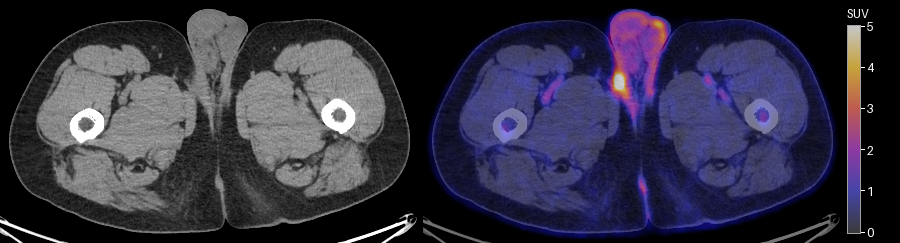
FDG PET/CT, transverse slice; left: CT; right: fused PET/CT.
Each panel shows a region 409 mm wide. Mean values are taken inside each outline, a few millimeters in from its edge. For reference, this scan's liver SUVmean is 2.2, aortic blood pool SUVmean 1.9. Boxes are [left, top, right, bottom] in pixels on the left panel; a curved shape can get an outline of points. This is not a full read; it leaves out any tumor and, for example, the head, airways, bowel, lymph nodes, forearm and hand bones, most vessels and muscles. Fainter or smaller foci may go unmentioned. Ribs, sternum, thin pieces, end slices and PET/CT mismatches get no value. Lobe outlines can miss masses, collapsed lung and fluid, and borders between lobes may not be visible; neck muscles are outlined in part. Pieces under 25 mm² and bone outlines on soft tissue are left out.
Level of the upper thighs, below the pelvic bones.
| Structure | Location | Uptake |
|---|---|---|
| left gluteus maximus | [316, 145, 363, 191] | mean SUV 0.5 |
| right gluteus maximus | [60, 153, 156, 208] | mean SUV 0.5 |
| left femur | [321, 99, 354, 133] | mean SUV 0.8 |
| right femur | [69, 108, 104, 142] | mean SUV 0.8 |
There is a focus of increased uptake in the region below the hip bones, near the midline (peak above the display maximum of SUV 5), at [191, 73, 201, 90].